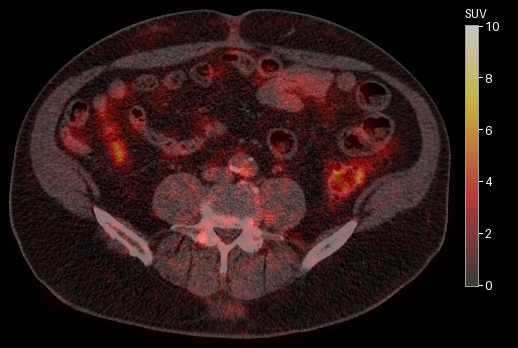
[18F]FDG PET/CT, axial view; PET fused with CT.
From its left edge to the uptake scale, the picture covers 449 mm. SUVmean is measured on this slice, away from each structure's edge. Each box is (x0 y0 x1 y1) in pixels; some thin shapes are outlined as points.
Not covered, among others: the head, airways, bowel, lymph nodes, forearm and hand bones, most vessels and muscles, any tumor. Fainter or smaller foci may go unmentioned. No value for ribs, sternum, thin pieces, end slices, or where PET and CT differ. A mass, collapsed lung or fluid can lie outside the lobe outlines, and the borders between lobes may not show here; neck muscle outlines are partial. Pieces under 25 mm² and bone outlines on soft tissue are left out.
Lower abdomen, at the iliac crests.
On this slice:
- Left common iliac artery: (242 159 256 175)
- Right common iliac artery: (228 158 242 171)
- Right common iliac vein: (206 170 219 180)
- Inferior vena cava: (217 168 227 177)
- Left deep back muscles: (231 252 293 298); SUVmean about 0.9
- Right deep back muscles: (159 244 218 292); SUVmean about 0.9
- Right gluteus medius: (96 232 125 255)
- Left psoas: (262 179 302 227); SUVmean about 1.1
- Right psoas: (154 173 202 221); SUVmean about 1.1
- Left ilium: outline 351,219 355,219 355,227 341,246 320,258 307,271 300,269 311,248; SUVmean about 0.7
- Right ilium: outline 94,205 144,239 152,253 152,263 143,263 118,238 109,234 97,221; SUVmean about 1.2
- Vertebrae (parts of two levels): outline 205,204 216,215 252,219 254,227 282,238 265,238 256,249 249,241 240,240 225,255 225,271 222,272 222,256 212,237 204,241 194,240 171,227 198,224 203,217 200,208 and (206 239 215 244) and (239 241 252 251); SUVmean about 2.1
There is also increased uptake at (331 169 349 189), (111 142 123 161) and (350 169 362 183) (highest among them: peak SUV 6.0 in this picture), outside the named organs.